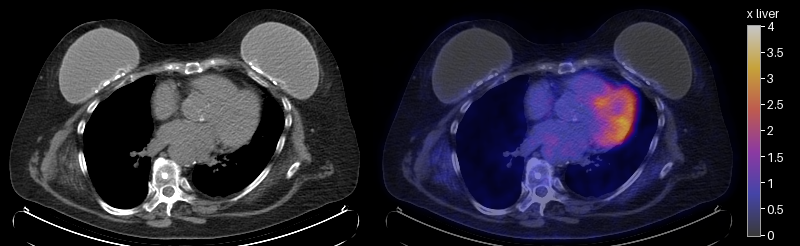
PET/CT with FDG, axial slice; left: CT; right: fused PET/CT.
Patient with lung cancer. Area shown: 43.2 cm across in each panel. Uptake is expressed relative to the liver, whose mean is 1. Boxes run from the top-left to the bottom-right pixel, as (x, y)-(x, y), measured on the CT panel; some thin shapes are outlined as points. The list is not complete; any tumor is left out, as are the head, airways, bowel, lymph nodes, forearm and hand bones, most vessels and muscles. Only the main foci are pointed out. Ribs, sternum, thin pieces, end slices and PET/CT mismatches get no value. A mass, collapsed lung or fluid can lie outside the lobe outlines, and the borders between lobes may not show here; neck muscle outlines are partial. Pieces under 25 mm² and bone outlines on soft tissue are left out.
The slice passes through the chest.
[{"structure": "left lower lobe", "location": "(193, 151)-(266, 196)", "uptake": "mean uptake 0.4 times the liver's"}, {"structure": "right lower lobe", "location": "(84, 124)-(150, 208)", "uptake": "mean uptake 0.4 times the liver's"}, {"structure": "right middle lobe", "location": "(88, 76)-(153, 136)", "uptake": "mean uptake 0.3 times the liver's"}, {"structure": "left upper lobe", "location": "(239, 99)-(283, 162)", "uptake": "mean uptake 0.4 times the liver's"}, {"structure": "myocardium", "location": "(211, 91)-(259, 145)", "uptake": "mean uptake 2.3 times the liver's"}, {"structure": "left atrium", "location": "(159, 119)-(217, 151)", "uptake": "mean uptake 0.9 times the liver's"}, {"structure": "right atrium", "location": "(151, 82)-(179, 119)", "uptake": "mean uptake 0.8 times the liver's"}, {"structure": "left ventricle", "location": "(207, 101)-(248, 133)"}, {"structure": "right ventricle", "location": "(188, 74)-(237, 101)", "uptake": "mean uptake 1.0 times the liver's"}, {"structure": "aorta", "location": "(167, 145)-(196, 164) and (181, 98)-(200, 117)", "uptake": "mean uptake 0.9 times the liver's"}, {"structure": "left deep back muscles", "location": "(174, 204)-(208, 216)", "uptake": "mean uptake 0.3 times the liver's"}, {"structure": "right deep back muscles", "location": "(145, 205)-(165, 219)"}, {"structure": "left scapula", "location": "(288, 163)-(298, 176)"}, {"structure": "sternum", "location": "(184, 63)-(202, 73)"}, {"structure": "vertebrae (parts of two levels)", "location": "(146, 160)-(193, 210) and (167, 202)-(173, 214)"}, {"structure": "right ribs", "location": "(87, 101)-(97, 113) and (78, 121)-(84, 134) and (79, 153)-(86, 174) and (148, 184)-(153, 197) and (99, 201)-(137, 214) and (142, 203)-(147, 208)"}, {"structure": "left ribs", "location": "(249, 72)-(267, 86) and (283, 99)-(290, 110) and (285, 113)-(291, 127) and (276, 133)-(285, 152) and (233, 168)-(268, 200) and (181, 178)-(190, 191)"}]